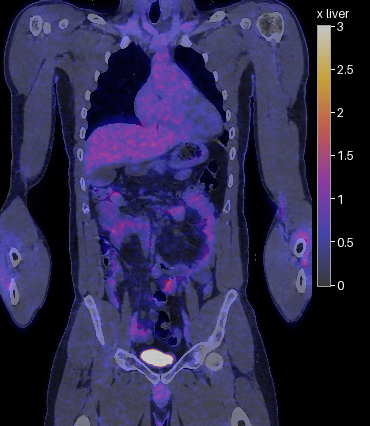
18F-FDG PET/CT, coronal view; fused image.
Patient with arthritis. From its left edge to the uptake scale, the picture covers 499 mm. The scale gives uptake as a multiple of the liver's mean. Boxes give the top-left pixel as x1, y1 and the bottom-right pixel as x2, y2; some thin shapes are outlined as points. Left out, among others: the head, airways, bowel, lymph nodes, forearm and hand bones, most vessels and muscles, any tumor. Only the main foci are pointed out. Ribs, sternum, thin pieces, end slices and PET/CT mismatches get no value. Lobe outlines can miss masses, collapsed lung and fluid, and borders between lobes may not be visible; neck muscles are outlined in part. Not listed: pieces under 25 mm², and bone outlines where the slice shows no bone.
The plane lies in the front part of the trunk.
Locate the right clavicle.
At x1=88 y1=12 x2=104 y2=23.
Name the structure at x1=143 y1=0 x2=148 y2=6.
Right thyroid lobe.
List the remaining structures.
Right humerus: x1=29 y1=14 x2=50 y2=35
Left humerus: x1=257 y1=11 x2=284 y2=44; mean uptake 0.1 times the liver's
Right scapula: x1=58 y1=17 x2=67 y2=26
Left femur: x1=205 y1=351 x2=223 y2=370 and x1=231 y1=405 x2=249 y2=425; mean uptake 0.1 times the liver's
Left gluteus medius: x1=230 y1=306 x2=250 y2=355; mean uptake 0.2 times the liver's
Left ventricle: x1=190 y1=104 x2=217 y2=130; mean uptake 0.5 times the liver's
Right upper lobe: x1=97 y1=41 x2=148 y2=85; mean uptake 0.2 times the liver's
Left iliac vein: x1=183 y1=326 x2=189 y2=341
Right gluteus minimus: x1=82 y1=309 x2=93 y2=344; mean uptake 0.2 times the liver's
Right lower lobe: x1=85 y1=124 x2=97 y2=136
Aorta: x1=152 y1=49 x2=169 y2=94; mean uptake 0.9 times the liver's
Junction of the right ventricular outflow tract and the main pulmonary artery: x1=169 y1=65 x2=198 y2=95; mean uptake 0.8 times the liver's
Left gluteus minimus: x1=225 y1=309 x2=234 y2=341 and x1=232 y1=349 x2=239 y2=361; mean uptake 0.2 times the liver's
Right middle lobe: x1=87 y1=85 x2=140 y2=124; mean uptake 0.2 times the liver's
Right iliopsoas: x1=98 y1=302 x2=128 y2=348 and x1=92 y1=371 x2=111 y2=396; mean uptake 0.2 times the liver's
Right gluteus medius: x1=66 y1=319 x2=81 y2=355; mean uptake 0.3 times the liver's
Liver: x1=83 y1=124 x2=185 y2=183; mean uptake on this slice 1.0 times the whole liver's mean
Left iliac artery: x1=183 y1=312 x2=189 y2=326
Pancreas: x1=154 y1=161 x2=165 y2=171
Stomach: x1=168 y1=139 x2=207 y2=168 and x1=126 y1=160 x2=158 y2=174; mean uptake 0.4 times the liver's
Left upper lobe: outline 179,45 190,47 203,57 204,66 213,75 214,85 221,92 221,108 225,114 224,119 216,105 175,61 175,49 and x1=220 y1=131 x2=228 y2=143; mean uptake 0.2 times the liver's
Right iliac artery: x1=130 y1=314 x2=135 y2=324
Left iliopsoas: x1=188 y1=290 x2=223 y2=341 and x1=216 y1=369 x2=232 y2=399; mean uptake 0.2 times the liver's
Right femur: x1=74 y1=414 x2=90 y2=425; mean uptake 0.1 times the liver's
Myocardium: x1=172 y1=95 x2=221 y2=134; mean uptake 0.7 times the liver's
Right atrium: x1=134 y1=81 x2=164 y2=125; mean uptake 0.8 times the liver's
Right ilium: outline 87,295 92,296 97,311 103,344 100,343 96,336 93,319 84,303 84,296; mean uptake 0.4 times the liver's
Right ventricle: x1=157 y1=99 x2=189 y2=133; mean uptake 0.8 times the liver's
Right hip bone: outline 117,349 125,350 137,357 149,370 159,375 158,381 154,384 139,370 134,368 126,370 119,366 114,358 114,352; mean uptake 0.4 times the liver's
Left scapula: x1=240 y1=16 x2=249 y2=26
Gallbladder: x1=91 y1=169 x2=115 y2=185; mean uptake 0.3 times the liver's
Left ribs: x1=180 y1=35 x2=190 y2=46 and x1=202 y1=54 x2=206 y2=61 and x1=213 y1=71 x2=217 y2=79 and x1=221 y1=91 x2=226 y2=99 and x1=226 y1=111 x2=229 y2=120 and x1=229 y1=127 x2=234 y2=138 and x1=230 y1=147 x2=234 y2=159 and x1=229 y1=175 x2=231 y2=186 and x1=222 y1=201 x2=229 y2=211
Urinary bladder: x1=140 y1=349 x2=174 y2=368; peak above 3 times the liver's mean, the top of the scale
Right iliac vein: x1=129 y1=324 x2=135 y2=340
Left clavicle: x1=210 y1=9 x2=224 y2=20
Right ribs: x1=120 y1=35 x2=128 y2=48 and x1=105 y1=52 x2=109 y2=63 and x1=94 y1=71 x2=98 y2=80 and x1=85 y1=91 x2=89 y2=99 and x1=82 y1=107 x2=86 y2=118 and x1=80 y1=127 x2=84 y2=138 and x1=77 y1=149 x2=82 y2=160 and x1=80 y1=179 x2=84 y2=190 and x1=82 y1=204 x2=88 y2=211
Left thyroid lobe: x1=160 y1=0 x2=170 y2=18; mean uptake 0.5 times the liver's
Left ilium, acetabulum and pubic bone: outline 230,289 235,289 237,295 226,311 223,336 220,343 206,352 202,363 198,366 195,368 182,366 174,374 173,378 165,384 161,381 161,374 170,369 184,352 197,342 208,340 217,323 225,296; mean uptake 0.4 times the liver's